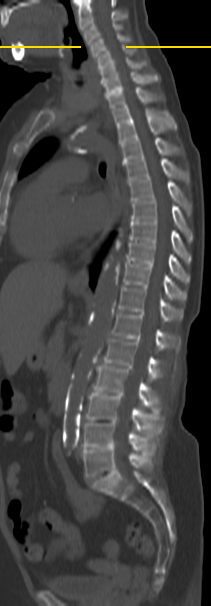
The yellow line on this side view shows where the following axial slice lies.
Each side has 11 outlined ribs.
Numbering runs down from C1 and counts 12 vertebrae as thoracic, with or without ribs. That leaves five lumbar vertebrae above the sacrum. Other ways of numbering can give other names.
Level: C4.
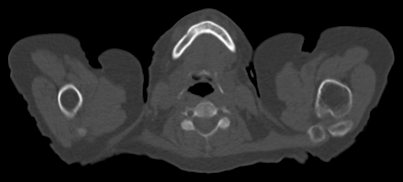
Transverse CT slice, bone window.
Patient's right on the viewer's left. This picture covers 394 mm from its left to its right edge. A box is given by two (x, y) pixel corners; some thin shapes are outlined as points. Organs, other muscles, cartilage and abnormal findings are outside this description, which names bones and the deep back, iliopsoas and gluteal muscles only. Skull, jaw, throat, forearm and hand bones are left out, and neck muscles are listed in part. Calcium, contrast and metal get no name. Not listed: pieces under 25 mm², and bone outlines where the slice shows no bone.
[{"structure": "C4", "location": "(182, 101)-(218, 116) and (180, 120)-(193, 129) and (220, 106)-(229, 112)"}, {"structure": "part of C5", "location": "(200, 117)-(229, 139)"}, {"structure": "left clavicle", "location": "(306, 125)-(324, 141)"}, {"structure": "left humerus", "location": "(315, 78)-(352, 119)"}, {"structure": "right humerus", "location": "(58, 83)-(82, 118)"}, {"structure": "left scapula", "location": "(322, 118)-(351, 136)"}, {"structure": "right scapula", "location": "(77, 129)-(84, 134)"}, {"structure": "left paraspinal muscles (part)", "location": "(217, 140)-(224, 146)"}]